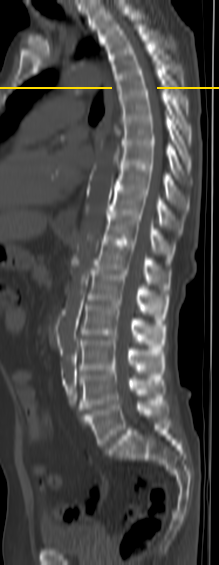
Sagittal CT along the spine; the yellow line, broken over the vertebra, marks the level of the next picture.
The line runs through the body of T5.
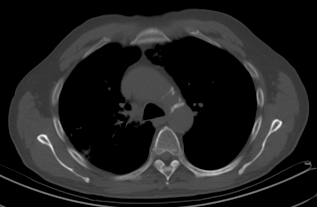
CT, axial slice, bone window.
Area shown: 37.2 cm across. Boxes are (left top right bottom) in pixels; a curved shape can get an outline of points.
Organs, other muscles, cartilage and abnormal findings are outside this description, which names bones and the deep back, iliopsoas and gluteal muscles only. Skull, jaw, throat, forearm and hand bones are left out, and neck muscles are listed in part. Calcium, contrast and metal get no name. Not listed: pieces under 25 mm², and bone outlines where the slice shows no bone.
[{"structure": "T5", "location": "(154 127 180 155) and (154 163 178 179)"}, {"structure": "part of T6", "location": "(155 160 163 165) and (170 160 178 165)"}, {"structure": "left rib 2", "location": "(191 31 219 46)"}, {"structure": "left rib 3", "location": "(244 62 257 78)"}, {"structure": "left rib 4", "location": "(257 89 263 106)"}, {"structure": "left rib 5", "location": "(251 118 260 140)"}, {"structure": "left rib 6", "location": "outline 181,153 192,166 206,171 223,168 240,157 240,159 229,171 197,177 179,160 178,156"}, {"structure": "right rib 2", "location": "(83 38 108 57)"}, {"structure": "right rib 3", "location": "(52 79 62 103)"}, {"structure": "right rib 4", "location": "(53 118 63 140)"}, {"structure": "right rib 5", "location": "(68 149 87 167)"}, {"structure": "right rib 6", "location": "outline 152,154 154,157 151,164 139,177 124,180 114,177 127,175 138,170 145,165"}, {"structure": "sternum", "location": "(133 27 168 43)"}, {"structure": "left scapula", "location": "outline 274,119 280,120 281,125 267,137 259,155 239,173 241,167 252,160 260,151 271,122"}, {"structure": "right scapula", "location": "outline 40,134 45,134 48,137 57,157 64,164 78,174 88,178 88,181 64,167 57,160 51,149 37,139"}, {"structure": "left paraspinal muscles", "location": "(172 170 193 184)"}, {"structure": "right paraspinal muscles", "location": "(141 171 163 185)"}]